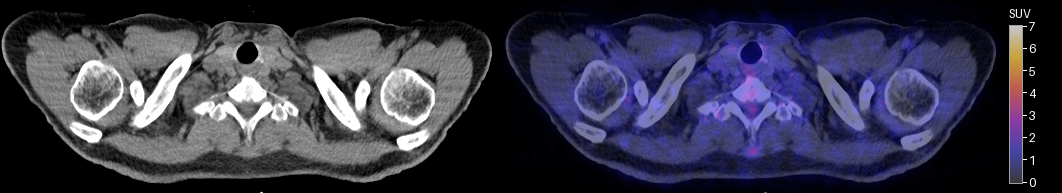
FDG PET/CT, axial slice; left: CT; right: fused PET/CT.
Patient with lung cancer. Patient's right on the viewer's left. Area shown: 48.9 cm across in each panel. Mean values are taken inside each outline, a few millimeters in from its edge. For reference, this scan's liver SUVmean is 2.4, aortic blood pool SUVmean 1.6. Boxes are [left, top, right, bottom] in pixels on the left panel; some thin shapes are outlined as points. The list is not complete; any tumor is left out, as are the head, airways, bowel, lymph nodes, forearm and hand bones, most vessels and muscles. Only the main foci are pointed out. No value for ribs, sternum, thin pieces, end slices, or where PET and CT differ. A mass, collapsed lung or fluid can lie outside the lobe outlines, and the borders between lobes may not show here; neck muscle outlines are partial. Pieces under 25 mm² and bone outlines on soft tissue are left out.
The slice passes through the thoracic inlet.
[{"structure": "left thyroid lobe", "location": "[260, 48, 274, 75]"}, {"structure": "right thyroid lobe", "location": "[219, 46, 234, 75]"}, {"structure": "left deep back muscles", "location": "[254, 121, 282, 149]", "uptake": "SUVmean 1.0"}, {"structure": "right deep back muscles", "location": "[212, 121, 239, 148]", "uptake": "SUVmean 0.9"}, {"structure": "left clavicle", "location": "outline 315,68 321,70 355,111 364,116 364,126 360,131 344,124 330,108 315,79", "uptake": "SUVmean 0.6"}, {"structure": "right clavicle", "location": "outline 186,54 190,62 161,112 142,127 131,126 131,116 142,107 171,64", "uptake": "SUVmean 0.8"}, {"structure": "left humerus", "location": "[381, 68, 434, 125]", "uptake": "SUVmean 0.6"}, {"structure": "right humerus", "location": "[70, 60, 122, 120]", "uptake": "SUVmean 0.7"}, {"structure": "left scapula", "location": "[397, 129, 428, 149] and [354, 82, 369, 115]", "uptake": "SUVmean 0.8"}, {"structure": "right scapula", "location": "[70, 121, 100, 141] and [130, 82, 144, 110]", "uptake": "SUVmean 0.8"}, {"structure": "vertebrae (parts of two levels)", "location": "[229, 78, 265, 100] and [211, 102, 236, 120] and [271, 104, 287, 120] and outline 268,106 270,106 270,111 257,119 250,140 238,119 228,111 236,110 244,119 250,119 260,107", "uptake": "SUVmean 1.7"}, {"structure": "right rib", "location": "[195, 101, 214, 112]"}, {"structure": "left rib", "location": "[284, 102, 297, 114]"}]